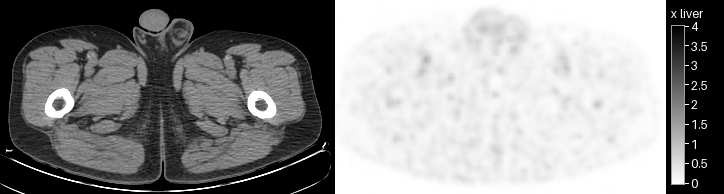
PET/CT with FDG, axial slice; left: CT; right: PET, darker meaning more uptake.
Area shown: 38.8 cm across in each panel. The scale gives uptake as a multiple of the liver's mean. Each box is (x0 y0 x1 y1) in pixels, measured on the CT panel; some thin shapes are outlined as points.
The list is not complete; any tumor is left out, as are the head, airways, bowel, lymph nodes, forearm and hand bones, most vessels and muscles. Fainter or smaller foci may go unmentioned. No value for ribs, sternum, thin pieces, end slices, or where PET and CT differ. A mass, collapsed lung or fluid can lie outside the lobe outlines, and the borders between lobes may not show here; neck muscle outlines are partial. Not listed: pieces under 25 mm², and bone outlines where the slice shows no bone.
Upper thighs.
Anatomy and uptake:
- Left gluteus maximus: (187 125 277 169); mean uptake 0.2 times the liver's
- Right gluteus maximus: (53 127 140 171); mean uptake 0.3 times the liver's
- Left femur: (247 90 275 118); mean uptake 0.3 times the liver's
- Right femur: (45 88 73 117); mean uptake 0.4 times the liver's